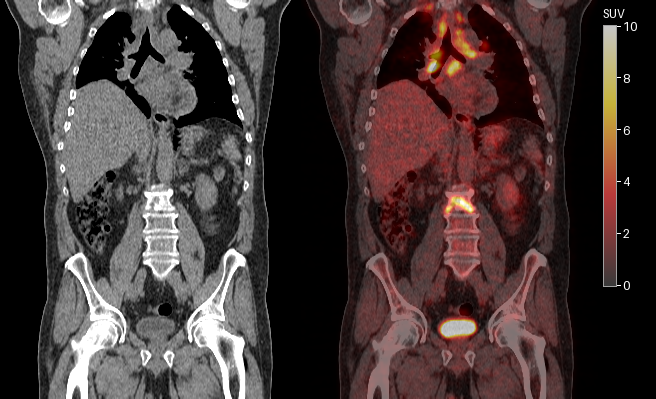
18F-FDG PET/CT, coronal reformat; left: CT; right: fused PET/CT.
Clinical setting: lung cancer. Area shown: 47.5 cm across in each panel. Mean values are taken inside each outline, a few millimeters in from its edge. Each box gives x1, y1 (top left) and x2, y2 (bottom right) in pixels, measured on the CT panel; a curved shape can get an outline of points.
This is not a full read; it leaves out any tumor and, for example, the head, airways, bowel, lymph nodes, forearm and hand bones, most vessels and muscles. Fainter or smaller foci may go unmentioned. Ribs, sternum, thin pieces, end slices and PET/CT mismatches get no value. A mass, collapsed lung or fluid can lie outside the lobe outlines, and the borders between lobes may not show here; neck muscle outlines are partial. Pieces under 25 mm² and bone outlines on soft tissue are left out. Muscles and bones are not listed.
The plane lies in the middle of the trunk.
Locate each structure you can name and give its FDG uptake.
| Structure | Location | Uptake |
|---|---|---|
| left adrenal gland | x1=178 y1=163 x2=187 y2=175 | - |
| right adrenal gland | x1=131 y1=161 x2=140 y2=171 | - |
| urinary bladder | x1=136 y1=317 x2=174 y2=336 | peak above SUV 10, the top of the scale |
| left kidney | x1=194 y1=172 x2=217 y2=211 | SUVmean 2.0 |
| right kidney | x1=115 y1=185 x2=122 y2=201 | - |
| liver | x1=63 y1=81 x2=143 y2=203 | SUVmean 1.9 |
| left lower lobe | x1=174 y1=88 x2=240 y2=126 and x1=173 y1=139 x2=175 y2=143 | SUVmean 0.6 |
| right lower lobe | outline 115,77 118,82 127,81 132,84 135,95 143,97 149,109 148,117 133,102 131,97 125,93 128,89 125,83 120,87 118,83 109,80 | - |
| right middle lobe | x1=76 y1=66 x2=115 y2=89 | SUVmean 0.4 |
| left upper lobe | x1=167 y1=6 x2=229 y2=87 and x1=185 y1=73 x2=191 y2=78 | SUVmean 0.6 away from the focus |
| right upper lobe | x1=80 y1=13 x2=133 y2=68 | SUVmean 0.5 |
| pancreas | x1=197 y1=159 x2=207 y2=162 | - |
| spleen | x1=222 y1=135 x2=240 y2=158 | - |
| stomach | x1=181 y1=127 x2=202 y2=153 | SUVmean 2.4 |
| left atrium | x1=141 y1=75 x2=172 y2=104 | SUVmean 1.8 |
| aorta | x1=156 y1=126 x2=173 y2=183 and x1=159 y1=30 x2=176 y2=46 | SUVmean 1.6 |
| left iliac artery | x1=184 y1=285 x2=189 y2=293 | - |
| right iliac artery | x1=125 y1=285 x2=132 y2=297 | - |
| left iliac vein | x1=167 y1=270 x2=186 y2=301 | SUVmean 1.1 |
| right iliac vein | x1=131 y1=268 x2=144 y2=299 | SUVmean 1.2 |
| inferior vena cava | x1=136 y1=118 x2=149 y2=162 | SUVmean 1.7 |
| pulmonary artery | x1=168 y1=52 x2=184 y2=65 and x1=123 y1=67 x2=129 y2=72 | SUVmean 1.1 |
Increased uptake in the chest, right of the midline covers x1=125 y1=13 x2=162 y2=74 (peak above SUV 10, the top of the scale). Focal uptake at the edge of the spine, at x1=143 y1=197 x2=172 y2=213: peak above SUV 10, the top of the scale. Focal uptake in the chest, near the midline, next to the aorta and the pulmonary artery, at x1=150 y1=28 x2=176 y2=57: peak SUV 9.0 in this picture. There is a focus of increased uptake in the lower neck or upper chest, near the midline (peak SUV 5.9 in this picture), at x1=153 y1=11 x2=163 y2=23. There is a focus of increased uptake in the lower neck or upper chest, right of the midline, next to the right upper lobe (peak SUV 5.4 in this picture), at x1=122 y1=4 x2=132 y2=14. Focal uptake in the left upper lobe, at x1=179 y1=41 x2=187 y2=50: peak SUV 4.0 in this picture.